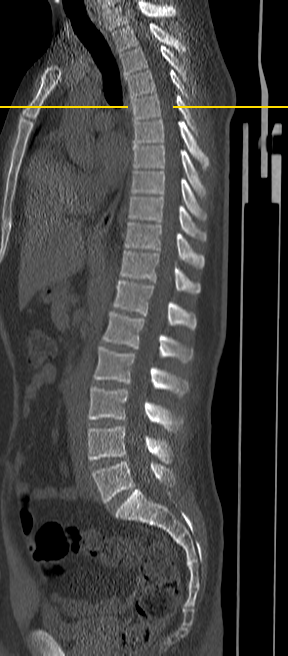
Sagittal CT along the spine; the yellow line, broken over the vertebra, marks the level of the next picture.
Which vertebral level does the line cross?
The line runs through the body of T5.
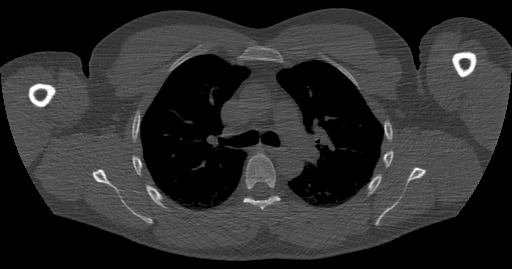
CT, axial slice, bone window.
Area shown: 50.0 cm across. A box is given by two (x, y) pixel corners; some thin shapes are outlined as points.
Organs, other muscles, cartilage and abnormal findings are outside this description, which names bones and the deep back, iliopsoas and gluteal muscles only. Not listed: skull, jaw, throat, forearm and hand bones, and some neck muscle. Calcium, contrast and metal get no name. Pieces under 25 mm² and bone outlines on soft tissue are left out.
T5 vertebra: (246, 153)-(274, 188) and (243, 196)-(279, 209). The left 2nd rib is at (324, 58)-(359, 88). Left 3rd rib at (385, 121)-(391, 140). Left 4th rib: (383, 152)-(393, 168). Left 5th rib: (368, 175)-(380, 195). The right 2nd rib is at (169, 47)-(202, 71). Right 3rd rib: (132, 112)-(139, 141). Right 4th rib: (132, 156)-(140, 174). Right 5th rib: (146, 186)-(166, 208). The sternum is at (239, 45)-(282, 61). Left humerus at (452, 51)-(476, 77). Right humerus: (28, 83)-(55, 107). Left scapula at outline (415, 167) (424, 169) (424, 174) (408, 183) (398, 202) (376, 224) (377, 218) (401, 195) (406, 181). Right scapula at outline (98, 169) (104, 171) (108, 180) (118, 190) (129, 207) (152, 221) (147, 222) (134, 214) (124, 205) (111, 186) (96, 181) (92, 174). The left deep back muscles are at (268, 204)-(302, 229). Right deep back muscles at (223, 206)-(259, 232).